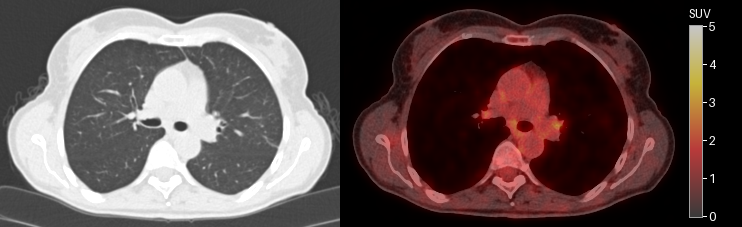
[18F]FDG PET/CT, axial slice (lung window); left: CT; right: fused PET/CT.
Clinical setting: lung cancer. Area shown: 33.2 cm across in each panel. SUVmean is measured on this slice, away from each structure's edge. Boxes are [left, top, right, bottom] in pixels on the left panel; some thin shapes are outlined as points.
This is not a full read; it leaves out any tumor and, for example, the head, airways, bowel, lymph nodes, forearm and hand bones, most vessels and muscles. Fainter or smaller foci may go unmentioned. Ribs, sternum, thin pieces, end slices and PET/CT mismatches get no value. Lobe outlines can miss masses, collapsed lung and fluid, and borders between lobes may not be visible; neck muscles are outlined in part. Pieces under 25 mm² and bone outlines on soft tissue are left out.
Thoracic level.
| Structure | Location | Uptake |
|---|---|---|
| left lower lobe | [187, 145, 273, 193] | SUVmean 0.4 |
| right lower lobe | [68, 128, 164, 193] | SUVmean 0.4 |
| left upper lobe | [182, 42, 282, 156] | SUVmean 0.4 |
| right upper lobe | [63, 39, 184, 159] | SUVmean 0.4 |
| aorta | [154, 68, 186, 98] and [174, 133, 199, 158] | SUVmean 1.5 |
| pulmonary artery | [160, 77, 213, 139] | SUVmean 1.6 |
| left deep back muscles | [173, 187, 204, 206] | SUVmean 0.8 |
| right deep back muscles | [130, 187, 161, 204] | SUVmean 0.7 |
| left scapula | [267, 138, 309, 187] | - |
| right scapula | [32, 134, 67, 185] | - |
| sternum | [161, 35, 188, 45] | - |
| vertebra | [148, 142, 179, 169] and [148, 179, 181, 196] | SUVmean 1.5 |
| right ribs | [80, 37, 118, 70] and [57, 130, 62, 155] and [139, 167, 148, 180] and [65, 168, 76, 186] and [83, 191, 104, 201] | - |
| left ribs | [228, 38, 270, 79] and [284, 117, 289, 141] and [271, 153, 281, 173] and [179, 164, 193, 183] and [237, 182, 261, 201] | - |